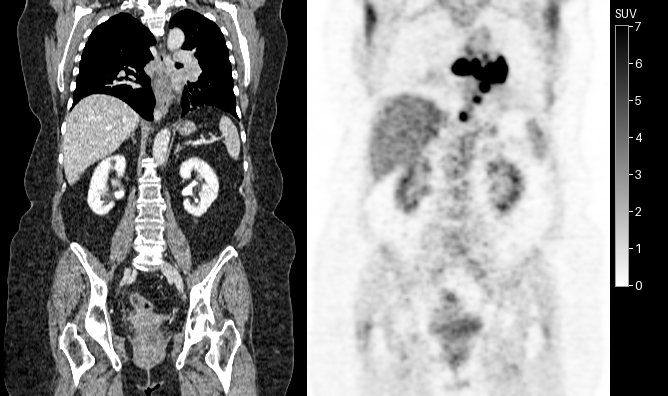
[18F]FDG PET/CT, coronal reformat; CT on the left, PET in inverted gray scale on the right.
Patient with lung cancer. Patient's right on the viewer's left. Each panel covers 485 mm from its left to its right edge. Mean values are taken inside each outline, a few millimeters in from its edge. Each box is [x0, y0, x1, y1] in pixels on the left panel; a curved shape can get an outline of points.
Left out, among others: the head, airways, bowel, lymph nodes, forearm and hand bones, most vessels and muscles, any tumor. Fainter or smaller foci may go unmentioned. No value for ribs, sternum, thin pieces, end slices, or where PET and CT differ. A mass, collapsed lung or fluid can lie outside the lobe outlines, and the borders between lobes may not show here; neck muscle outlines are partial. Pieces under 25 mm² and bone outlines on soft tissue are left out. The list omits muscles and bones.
The plane lies in the middle of the trunk.
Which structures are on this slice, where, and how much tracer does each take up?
Left adrenal gland: [173, 143, 182, 153]. Right adrenal gland at [130, 131, 135, 144]. The left kidney is at [179, 158, 217, 217], SUVmean 3.6. The right kidney is at [87, 156, 125, 215], SUVmean 3.5. Liver [63, 94, 139, 185]: SUVmean 3.2. Left lower lobe, [181, 79, 237, 119], SUVmean 1.2. The right lower lobe is at [72, 53, 154, 119], SUVmean 0.7. Left upper lobe [169, 9, 232, 95]: SUVmean 0.6. The right upper lobe is at [80, 13, 154, 67], SUVmean 0.6. The spleen is at [218, 116, 239, 159], SUVmean 2.5. The stomach is at [176, 120, 195, 136], SUVmean 2.2. Aorta [152, 129, 168, 164] and [167, 28, 184, 50]: SUVmean 2.6. The left iliac vein is at [160, 261, 183, 292], SUVmean 2.3. The right iliac vein is at [124, 267, 130, 277]. Portal and splenic vein: [190, 137, 217, 144]. The pulmonary artery is at [176, 51, 190, 61] and [195, 68, 198, 74].
Increased uptake in or close to the left kidney lies at [191, 205, 198, 209], [204, 176, 210, 181] and [207, 191, 209, 194]; brightest of these: peak SUV 5.8 in this picture. Increased uptake in or close to the right kidney lies at [96, 178, 101, 183] and [107, 201, 108, 204]; brightest of these: peak SUV 5.8 in this picture.
Increased uptake in the chest, left of the midline, next to the left upper lobe and the right lower lobe covers [144, 54, 200, 93] (peak above SUV 7, the top of the scale). There is a focus of increased uptake in the chest, near the midline, next to the right lower lobe (peak above SUV 7, the top of the scale), at [152, 111, 160, 121]. There is a focus of increased uptake in the lower chest or upper abdomen, left of the midline (peak above SUV 7, the top of the scale), at [165, 98, 173, 102]. There is a focus of increased uptake at the level of the lower neck or upper chest, 15 cm right of the midline (peak SUV 6.5 in this picture), at [59, 6, 68, 31]. There is a focus of increased uptake at the level of the lower neck or upper chest, 14 cm left of the midline (peak SUV 5.1 in this picture), at [242, 8, 249, 27]. There is a focus of increased uptake in the chest, near the midline (peak SUV 5.0 in this picture), at [160, 49, 164, 53].